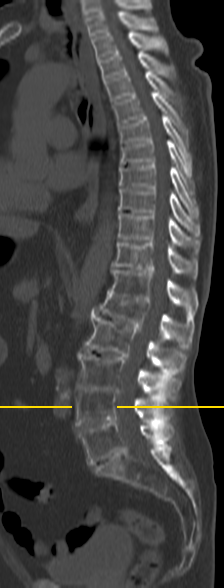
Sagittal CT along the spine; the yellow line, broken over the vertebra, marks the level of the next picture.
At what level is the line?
The line runs through the body of L4.
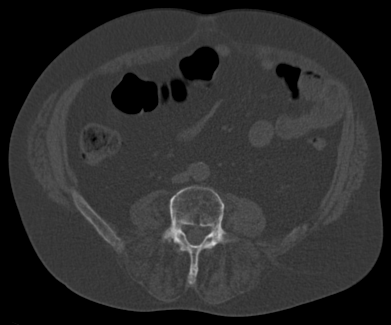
Transverse CT slice, bone window.
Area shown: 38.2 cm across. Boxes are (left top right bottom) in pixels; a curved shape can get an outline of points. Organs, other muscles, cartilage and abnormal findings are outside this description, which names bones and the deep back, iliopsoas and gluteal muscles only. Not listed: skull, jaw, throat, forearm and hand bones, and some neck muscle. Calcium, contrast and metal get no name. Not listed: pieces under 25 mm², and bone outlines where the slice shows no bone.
[{"structure": "L4 vertebra", "location": "(165 185 235 284)"}, {"structure": "left hip bone", "location": "(283 225 305 244)"}, {"structure": "right hip bone", "location": "outline 69,186 81,194 119,237 124,247 121,252 114,249 77,209"}, {"structure": "left deep back muscles", "location": "(202 247 262 301)"}, {"structure": "right deep back muscles", "location": "(126 242 185 298)"}, {"structure": "left psoas", "location": "(231 197 262 233)"}, {"structure": "right psoas", "location": "(133 194 159 227)"}]